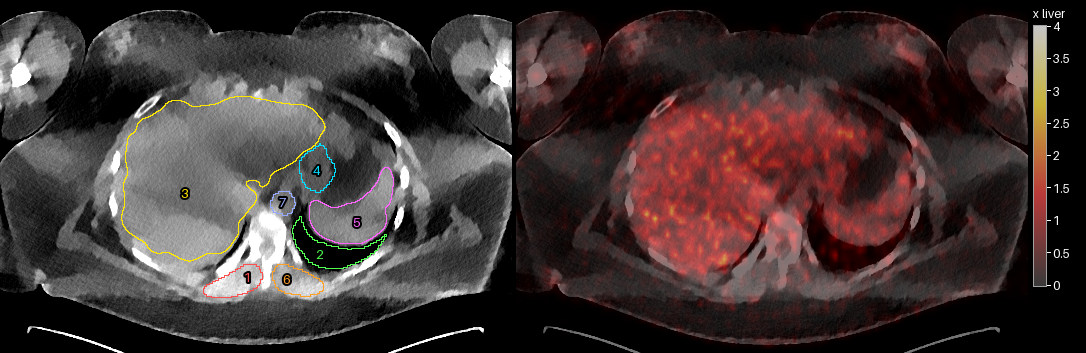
PET/CT with FDG, axial view; CT on the left, PET fused with CT on the right.
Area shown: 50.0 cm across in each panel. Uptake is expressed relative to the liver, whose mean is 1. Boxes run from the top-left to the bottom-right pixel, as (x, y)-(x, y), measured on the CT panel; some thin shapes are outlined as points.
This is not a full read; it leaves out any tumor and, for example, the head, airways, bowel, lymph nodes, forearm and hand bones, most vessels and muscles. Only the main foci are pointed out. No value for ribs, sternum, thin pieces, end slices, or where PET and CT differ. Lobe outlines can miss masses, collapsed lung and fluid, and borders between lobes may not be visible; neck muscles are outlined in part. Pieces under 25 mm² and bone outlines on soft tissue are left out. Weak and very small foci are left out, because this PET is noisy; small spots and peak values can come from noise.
Lower chest and upper abdomen.
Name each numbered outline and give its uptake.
1: right deep back muscles, mean uptake 0.2 times the liver's
2: left lower lobe, mean uptake 0.4 times the liver's
3: liver, mean uptake on this slice 1.0 times the whole liver's mean
4: stomach, mean uptake 0.9 times the liver's
5: spleen, mean uptake 0.8 times the liver's
6: left deep back muscles, mean uptake 0.2 times the liver's
7: aorta, mean uptake 0.6 times the liver's
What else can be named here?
Inferior vena cava: (251, 178)-(259, 186)
Left humerus: (490, 64)-(509, 86)
Right humerus: (10, 62)-(29, 86); mean uptake 0.5 times the liver's
Vertebrae (parts of two levels): (247, 211)-(284, 261) and (264, 263)-(269, 290); mean uptake 0.7 times the liver's
Right ribs: (135, 97)-(159, 117) and (112, 152)-(119, 173) and (109, 195)-(116, 216) and outline (245, 239) (248, 242) (248, 247) (240, 259) (230, 270) (218, 274) (218, 269) (236, 253) and (134, 249)-(159, 270)
Left ribs: (385, 123)-(399, 145) and (401, 167)-(408, 188) and (395, 207)-(402, 228) and (286, 241)-(300, 262) and (343, 255)-(377, 277)